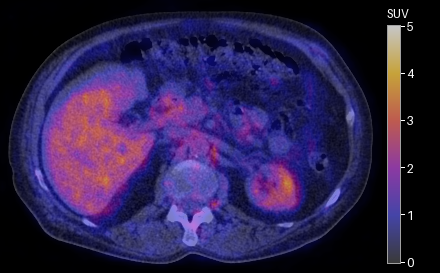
PET/CT with FDG, axial view; PET fused with CT.
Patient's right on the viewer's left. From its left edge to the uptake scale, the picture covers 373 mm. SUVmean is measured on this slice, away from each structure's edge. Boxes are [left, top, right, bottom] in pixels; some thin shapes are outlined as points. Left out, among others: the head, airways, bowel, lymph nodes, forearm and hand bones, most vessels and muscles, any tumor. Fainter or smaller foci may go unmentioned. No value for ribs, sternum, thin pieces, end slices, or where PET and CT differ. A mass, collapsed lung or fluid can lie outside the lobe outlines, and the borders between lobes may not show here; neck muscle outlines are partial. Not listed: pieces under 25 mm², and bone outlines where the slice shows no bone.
The slice passes through the abdomen.
Right adrenal at [157, 138, 167, 143]. The left kidney is at [245, 163, 295, 210], mean SUV 2.3. Liver [42, 63, 155, 214]: mean SUV 2.2. Pancreas, [170, 97, 201, 123], mean SUV 1.7. Aorta [190, 137, 209, 157]: mean SUV 1.7. IVC: [163, 126, 187, 137]. Portal or splenic vein: [142, 114, 170, 128] and [196, 112, 201, 117]. Left paraspinal muscles [200, 218, 270, 253]: mean SUV 0.7. Right paraspinal muscles, [116, 220, 181, 253], mean SUV 0.6. Left psoas muscle: [220, 177, 225, 199]. Right psoas muscle at [156, 178, 161, 200]. The vertebrae (parts of two levels) are at [171, 160, 204, 173] and [165, 204, 176, 220] and [203, 206, 213, 220] and [173, 212, 209, 245]. Right ribs at [33, 169, 47, 188] and [82, 220, 93, 225]. The left ribs are at [347, 109, 353, 125] and [327, 187, 339, 205] and [279, 223, 292, 226].